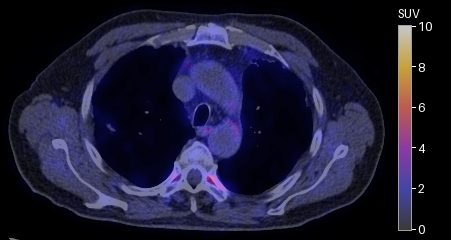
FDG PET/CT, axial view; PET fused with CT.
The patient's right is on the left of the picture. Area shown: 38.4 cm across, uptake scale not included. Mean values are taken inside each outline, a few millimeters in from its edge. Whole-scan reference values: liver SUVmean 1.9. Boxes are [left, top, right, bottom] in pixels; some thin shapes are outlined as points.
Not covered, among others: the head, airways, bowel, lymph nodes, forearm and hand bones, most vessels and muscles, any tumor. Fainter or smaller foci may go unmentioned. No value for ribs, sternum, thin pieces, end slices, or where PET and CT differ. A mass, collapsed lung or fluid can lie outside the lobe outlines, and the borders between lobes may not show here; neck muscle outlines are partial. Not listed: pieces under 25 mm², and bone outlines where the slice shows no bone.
The slice passes through the chest.
[{"structure": "left lower lobe", "location": "[219, 158, 286, 193]", "uptake": "SUVmean 0.4, well below the liver"}, {"structure": "right lower lobe", "location": "[142, 171, 169, 185]"}, {"structure": "left upper lobe", "location": "[233, 60, 310, 173]", "uptake": "SUVmean 0.5, well below the liver"}, {"structure": "right upper lobe", "location": "[93, 47, 193, 185]", "uptake": "SUVmean 0.4, well below the liver"}, {"structure": "aorta", "location": "[191, 61, 240, 108] and [208, 123, 241, 157]", "uptake": "SUVmean 1.5, below the liver"}, {"structure": "left deep back muscles", "location": "[199, 194, 224, 213]", "uptake": "SUVmean 0.8"}, {"structure": "right deep back muscles", "location": "[162, 192, 187, 210]", "uptake": "SUVmean 1.1"}, {"structure": "left scapula", "location": "outline 340,145 347,147 346,153 330,165 316,185 290,198 282,213 269,213 270,209 278,207 291,195 313,185"}, {"structure": "right scapula", "location": "outline 55,139 65,142 70,163 83,180 102,193 124,201 126,208 114,204 88,206 96,200 97,195 75,175 64,150 52,144"}, {"structure": "sternum", "location": "[187, 23, 230, 48]"}, {"structure": "vertebrae (parts of two levels)", "location": "[179, 141, 212, 165] and outline 187,168 189,168 189,170 186,172 186,180 193,191 197,187 197,184 202,180 202,172 199,168 201,168 206,171 207,182 215,186 222,194 224,194 226,199 217,200 213,194 204,188 196,191 190,191 183,187 173,191 167,196 162,196 161,192 174,181 180,180 182,171 and [191, 197, 195, 211]"}, {"structure": "right ribs", "location": "[82, 83, 92, 119] and [87, 141, 106, 173] and outline 176,162 180,168 178,175 158,193 128,193 122,188 122,186 153,188 171,174"}, {"structure": "left ribs", "location": "[265, 45, 287, 66] and [313, 89, 321, 116] and [310, 131, 320, 156] and [209, 165, 228, 196] and [264, 172, 300, 200]"}]
Focal uptake at the edge of a left rib, at [207, 174, 214, 185]: peak SUV 4.8 in this picture. At the edge of a vertebra, degenerative change or muscle can take up FDG; infection, inflammation or a tumor can look the same.